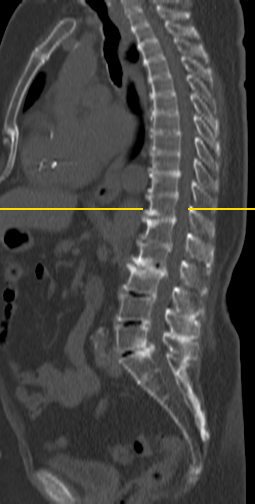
The yellow line on this side view shows where the following axial slice lies.
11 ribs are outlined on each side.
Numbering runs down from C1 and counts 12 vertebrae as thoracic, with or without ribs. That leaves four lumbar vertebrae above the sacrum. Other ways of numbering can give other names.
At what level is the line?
The line runs through the body of T11.
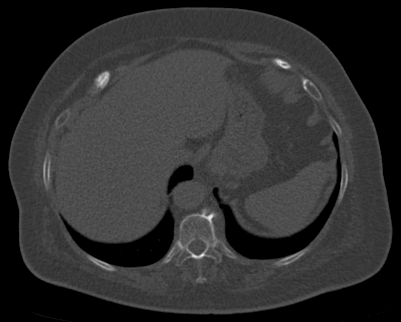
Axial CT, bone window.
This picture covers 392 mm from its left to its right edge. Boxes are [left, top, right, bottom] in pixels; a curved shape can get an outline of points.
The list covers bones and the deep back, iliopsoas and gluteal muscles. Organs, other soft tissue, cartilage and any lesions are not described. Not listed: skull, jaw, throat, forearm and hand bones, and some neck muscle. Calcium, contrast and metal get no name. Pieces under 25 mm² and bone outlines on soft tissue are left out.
The part of T10 is at [196, 275, 204, 283]. The T11 vertebra is at [176, 208, 221, 266]. Left 7th rib: [303, 77, 320, 99]. Left 8th rib at [330, 117, 340, 133]. Left 9th rib at [340, 165, 346, 198]. Left 10th rib: [276, 247, 309, 264]. The left 11th rib is at [219, 241, 235, 258]. The right 8th rib is at [56, 110, 69, 126]. Right 9th rib at [44, 151, 49, 186]. Right 10th rib: [87, 255, 114, 269]. Right 11th rib at [163, 243, 179, 263]. The left deep back muscles are at [206, 262, 260, 286]. Right deep back muscles: [138, 264, 194, 289].